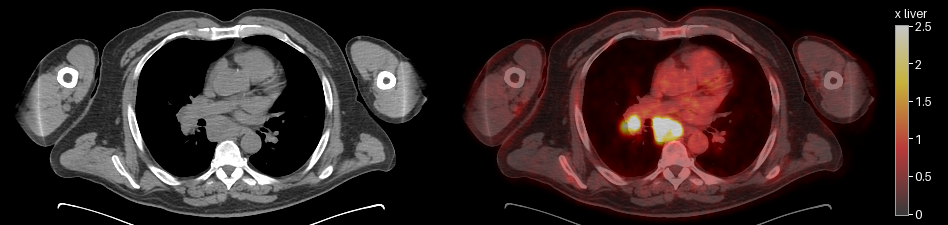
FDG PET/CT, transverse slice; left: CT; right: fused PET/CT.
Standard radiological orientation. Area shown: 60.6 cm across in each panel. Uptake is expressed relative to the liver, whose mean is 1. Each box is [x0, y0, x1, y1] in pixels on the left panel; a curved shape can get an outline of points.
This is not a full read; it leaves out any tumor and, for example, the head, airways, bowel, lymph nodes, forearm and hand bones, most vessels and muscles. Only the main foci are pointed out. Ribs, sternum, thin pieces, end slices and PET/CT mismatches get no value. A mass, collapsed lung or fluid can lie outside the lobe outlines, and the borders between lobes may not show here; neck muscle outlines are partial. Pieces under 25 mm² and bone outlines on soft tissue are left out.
Thoracic level.
Lower lobe of the left lung [249, 128, 320, 176]: about 0.3 x liver. The lower lobe of the right lung is at [139, 127, 215, 177], about 0.3 x liver. The middle lobe of the right lung is at [136, 56, 206, 128], about 0.2 x liver. The upper lobe of the left lung is at [242, 36, 324, 131], about 0.2 x liver. Upper lobe of the right lung, [154, 39, 232, 70], about 0.1 x liver. Heart muscle at [261, 77, 280, 95]. Left atrium: [243, 103, 252, 106]. Right atrium at [208, 63, 222, 81]. Right ventricle, [234, 49, 273, 80], about 0.8 x liver. Aorta [213, 71, 245, 96] and [240, 132, 260, 154]: about 0.9 x liver. Pulmonary artery at [193, 102, 227, 118]. Left paraspinal muscles [232, 181, 264, 193]: about 0.4 x liver. Right paraspinal muscles [194, 181, 225, 195]: about 0.4 x liver. Left humerus, [377, 71, 395, 89], about 0.3 x liver. Right humerus, [57, 67, 77, 87], about 0.3 x liver. The left scapula is at [320, 167, 331, 177]. The right scapula is at outline 114,155 118,158 125,171 138,187 133,186 117,169 112,160. Sternum at [211, 25, 239, 38]. Vertebrae (parts of two levels) [214, 141, 241, 166] and [232, 168, 240, 176] and [217, 169, 225, 176] and [217, 171, 241, 188]: about 0.6 x liver. Right ribs at outline 168,36 169,38 167,38 157,50 150,55 141,66 139,72 135,75 135,70 140,60 153,47 and [128, 107, 141, 149] and [196, 162, 216, 181] and outline 150,167 154,167 167,173 179,183 171,184 163,181. Left ribs: [282, 34, 304, 53] and [322, 77, 331, 111] and outline 327,132 327,140 324,148 315,163 305,171 321,138 and outline 242,161 253,171 274,179 277,182 260,183 250,173 243,169 241,165.
A focus of increased uptake lies in the chest, near the midline, next to the lower lobe of the right lung and the spine, at [204, 116, 236, 144]; peak above the display maximum of 2.5 x liver. A focus of increased uptake lies in the chest, right of the midline, next to the lower lobe of the right lung and the middle lobe of the right lung, at [173, 114, 193, 133]; peak above the display maximum of 2.5 x liver.